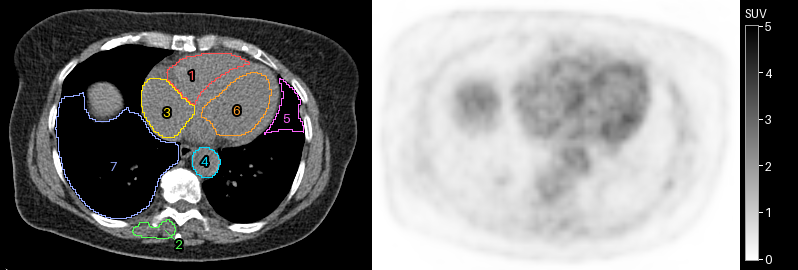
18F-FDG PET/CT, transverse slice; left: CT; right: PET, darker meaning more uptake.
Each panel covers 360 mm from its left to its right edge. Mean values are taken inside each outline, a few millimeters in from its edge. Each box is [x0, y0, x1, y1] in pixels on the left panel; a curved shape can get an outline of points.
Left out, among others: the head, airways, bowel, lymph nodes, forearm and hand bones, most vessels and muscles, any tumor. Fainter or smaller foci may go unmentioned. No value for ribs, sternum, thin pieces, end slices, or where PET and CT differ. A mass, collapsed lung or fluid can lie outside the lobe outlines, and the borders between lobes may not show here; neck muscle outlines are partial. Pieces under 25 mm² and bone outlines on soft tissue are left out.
Level of the lung bases and upper abdomen.
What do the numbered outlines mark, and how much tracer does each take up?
1: right ventricle, SUVmean about 1.8
2: right deep back muscles, SUVmean about 0.9
3: right atrium, SUVmean about 1.8
4: aorta, SUVmean about 2.0
5: left upper lobe, SUVmean about 0.4
6: left ventricle, SUVmean about 2.1
7: right lower lobe, SUVmean about 0.5
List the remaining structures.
Liver: [90, 84, 120, 114]; SUVmean about 2.3
Left lower lobe: [204, 130, 303, 221]; SUVmean about 0.6
Right middle lobe: [61, 45, 171, 112]; SUVmean about 0.5
Myocardium: outline 250,64 261,65 274,75 278,85 277,108 268,128 254,140 245,144 227,144 219,136 245,135 266,114 272,95 267,76 257,71 239,75 201,107 200,115 196,112 196,101 216,79 230,70; SUVmean about 2.3
Left atrium: [190, 118, 215, 137]; SUVmean about 1.9
Inferior vena cava: [167, 130, 181, 140]
Left deep back muscles: [184, 221, 228, 241]; SUVmean about 1.0
Sternum: [172, 36, 195, 50]
Vertebra: [164, 169, 200, 203] and [152, 209, 208, 229]; SUVmean about 1.6
Right ribs: [101, 42, 109, 49] and [59, 62, 75, 81] and [49, 105, 55, 131] and [53, 152, 63, 180] and [93, 215, 126, 226]
Left ribs: [255, 50, 275, 68] and [293, 81, 306, 101] and [304, 116, 311, 141] and [287, 162, 303, 200] and [229, 224, 261, 231]